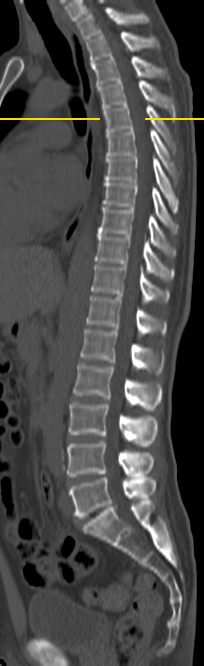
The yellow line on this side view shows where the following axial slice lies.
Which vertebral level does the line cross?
The line crosses the T5 vertebral body.
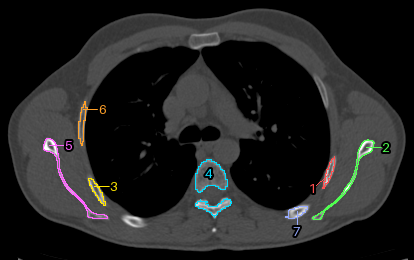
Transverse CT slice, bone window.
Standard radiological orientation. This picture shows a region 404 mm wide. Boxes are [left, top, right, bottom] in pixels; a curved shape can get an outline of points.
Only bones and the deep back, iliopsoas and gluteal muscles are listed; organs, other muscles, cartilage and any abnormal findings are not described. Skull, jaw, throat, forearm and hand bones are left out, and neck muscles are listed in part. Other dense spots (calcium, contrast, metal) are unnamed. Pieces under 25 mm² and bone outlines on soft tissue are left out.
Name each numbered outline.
1: left rib 4
2: left scapula
3: right rib 4
4: T5
5: right scapula
6: right rib 3
7: left rib 5
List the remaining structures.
Left rib 3: [314, 75, 328, 108]
Right rib 5: [123, 215, 147, 226]
Sternum: [189, 32, 219, 48]
Left paraspinal muscles: [218, 209, 251, 234]
Right paraspinal muscles: [174, 210, 210, 234]